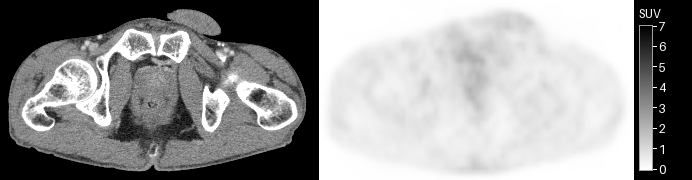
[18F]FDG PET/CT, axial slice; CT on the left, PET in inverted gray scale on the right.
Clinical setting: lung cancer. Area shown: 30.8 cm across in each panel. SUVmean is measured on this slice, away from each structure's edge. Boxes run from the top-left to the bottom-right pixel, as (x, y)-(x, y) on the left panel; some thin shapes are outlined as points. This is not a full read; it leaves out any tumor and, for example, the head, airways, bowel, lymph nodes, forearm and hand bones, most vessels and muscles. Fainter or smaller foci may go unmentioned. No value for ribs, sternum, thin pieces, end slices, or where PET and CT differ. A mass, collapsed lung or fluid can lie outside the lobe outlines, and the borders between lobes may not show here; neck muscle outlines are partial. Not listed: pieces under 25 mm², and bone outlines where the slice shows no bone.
Pelvic level.
[{"structure": "left gluteus maximus", "location": "(165, 128)-(273, 164)", "uptake": "SUVmean about 0.6"}, {"structure": "right gluteus maximus", "location": "(28, 125)-(139, 165)", "uptake": "SUVmean about 0.5"}, {"structure": "left iliopsoas", "location": "(234, 54)-(264, 79)", "uptake": "SUVmean about 0.6"}, {"structure": "right iliopsoas", "location": "(53, 43)-(79, 58)"}, {"structure": "left ischium", "location": "(202, 86)-(227, 132)", "uptake": "SUVmean about 0.8"}, {"structure": "left pubic bone", "location": "(157, 31)-(189, 62)", "uptake": "SUVmean about 1.3"}, {"structure": "right acetabulum, ischium and pubic bone", "location": "outline (127, 29) (149, 34) (153, 52) (143, 53) (135, 59) (128, 59) (118, 50) (109, 54) (106, 70) (110, 122) (100, 125) (92, 116) (82, 112) (77, 103) (102, 85) (97, 59) (107, 56)", "uptake": "SUVmean about 1.0"}, {"structure": "left femur", "location": "(228, 72)-(297, 130)", "uptake": "SUVmean about 0.4"}, {"structure": "right femur", "location": "(22, 59)-(97, 130)", "uptake": "SUVmean about 0.5"}]